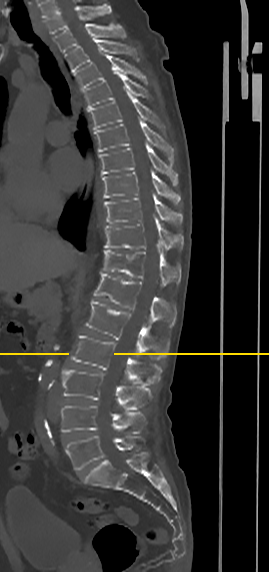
The yellow line on this side view shows where the following axial slice lies.
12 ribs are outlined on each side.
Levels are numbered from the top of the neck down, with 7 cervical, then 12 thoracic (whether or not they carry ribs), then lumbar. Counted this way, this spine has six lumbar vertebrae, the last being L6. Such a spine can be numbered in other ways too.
The line crosses the L3 vertebral body.
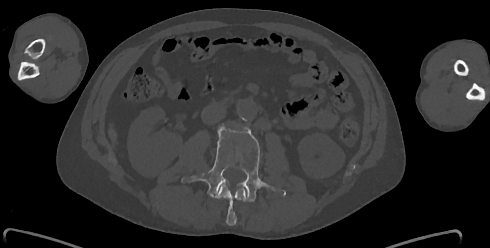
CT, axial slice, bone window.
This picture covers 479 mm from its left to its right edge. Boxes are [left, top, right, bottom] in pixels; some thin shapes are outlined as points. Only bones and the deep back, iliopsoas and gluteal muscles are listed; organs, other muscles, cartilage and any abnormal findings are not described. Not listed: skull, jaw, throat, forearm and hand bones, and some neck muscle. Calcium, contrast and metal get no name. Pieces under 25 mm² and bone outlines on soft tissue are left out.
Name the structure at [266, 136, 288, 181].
Left psoas.
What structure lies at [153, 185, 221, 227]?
Right deep back muscles.
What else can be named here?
Left deep back muscles: [239, 193, 312, 230]
Right psoas: [179, 131, 209, 170]
Part of L2: [225, 204, 236, 224] and [217, 185, 227, 196] and [236, 188, 246, 199]
Left 12th rib: [346, 165, 354, 175]
L3 vertebra: outline 220,125 233,130 252,128 259,145 258,176 266,184 284,190 284,196 270,189 260,189 250,201 247,188 240,184 247,178 247,173 233,166 222,170 221,175 227,181 219,185 216,196 210,195 210,187 204,181 180,181 184,177 206,173 213,167 216,130